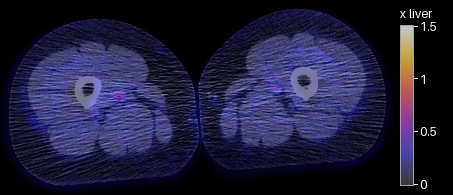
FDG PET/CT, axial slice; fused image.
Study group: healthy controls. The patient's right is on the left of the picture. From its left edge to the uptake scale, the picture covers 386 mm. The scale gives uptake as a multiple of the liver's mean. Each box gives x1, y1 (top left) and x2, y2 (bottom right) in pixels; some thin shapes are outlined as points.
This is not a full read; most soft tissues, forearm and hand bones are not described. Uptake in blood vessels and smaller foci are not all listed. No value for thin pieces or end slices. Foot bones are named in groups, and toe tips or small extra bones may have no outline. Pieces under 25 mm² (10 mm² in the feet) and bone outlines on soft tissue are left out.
Thighs.
Left femur x1=290 y1=67 x2=318 y2=99: mean uptake 0.1 times the liver's. The right femur is at x1=74 y1=75 x2=101 y2=109, mean uptake 0.1 times the liver's.